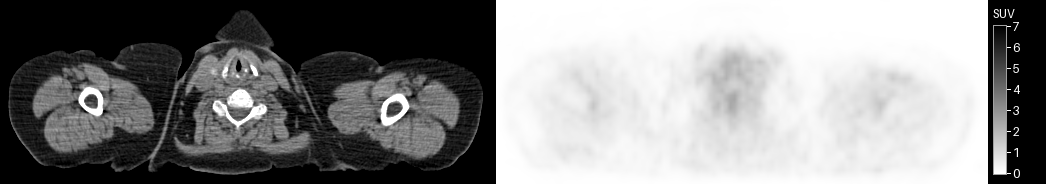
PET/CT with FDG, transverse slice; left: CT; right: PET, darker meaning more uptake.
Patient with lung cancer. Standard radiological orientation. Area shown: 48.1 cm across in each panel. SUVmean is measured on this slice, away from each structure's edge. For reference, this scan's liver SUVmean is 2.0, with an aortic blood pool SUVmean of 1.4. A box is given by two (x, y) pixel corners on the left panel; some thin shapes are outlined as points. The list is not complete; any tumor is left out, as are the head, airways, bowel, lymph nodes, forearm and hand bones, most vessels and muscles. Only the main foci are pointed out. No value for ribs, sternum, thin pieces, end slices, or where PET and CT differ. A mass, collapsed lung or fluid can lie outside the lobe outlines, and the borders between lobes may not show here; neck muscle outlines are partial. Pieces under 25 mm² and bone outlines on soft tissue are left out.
The slice passes through the middle of the neck.
Left paraspinal muscles (part): (247, 127)-(264, 141). Left humerus (381, 93)-(408, 126): mean SUV 0.7. The right humerus is at (79, 87)-(102, 115), mean SUV 0.9. Cervical vertebrae (parts of two levels): (230, 90)-(249, 104) and (239, 99)-(252, 106) and outline (215, 101) (220, 101) (226, 107) (227, 114) (235, 121) (246, 118) (253, 108) (261, 104) (266, 107) (266, 111) (260, 117) (250, 117) (238, 126) (226, 115) (219, 115) (213, 109).